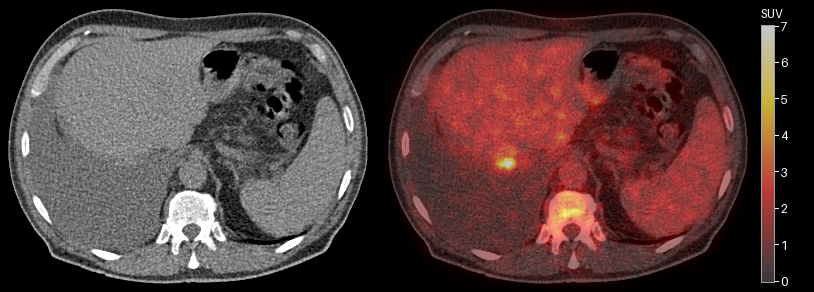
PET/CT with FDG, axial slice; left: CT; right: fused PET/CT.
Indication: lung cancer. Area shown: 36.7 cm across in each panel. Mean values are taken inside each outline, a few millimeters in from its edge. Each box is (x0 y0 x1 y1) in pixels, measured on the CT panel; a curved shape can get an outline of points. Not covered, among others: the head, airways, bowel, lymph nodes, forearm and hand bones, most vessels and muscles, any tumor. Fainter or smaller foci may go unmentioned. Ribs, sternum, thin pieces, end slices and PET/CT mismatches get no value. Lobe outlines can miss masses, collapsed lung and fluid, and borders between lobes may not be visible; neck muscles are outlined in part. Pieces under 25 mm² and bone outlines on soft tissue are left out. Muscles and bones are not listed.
Abdomen.
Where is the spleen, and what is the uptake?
At (240 97 344 234); SUVmean about 1.9.
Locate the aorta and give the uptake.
At (179 160 207 188); SUVmean about 2.0.
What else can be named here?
Stomach: (200 46 242 102) and (226 151 253 159); SUVmean about 0.7
Left adrenal gland: (231 164 238 183)
Liver: (54 37 211 176); SUVmean about 2.1 outside the focus
There is a focus of increased uptake in the liver (peak over SUV 7, where the scale ends), at (118 158 134 169).